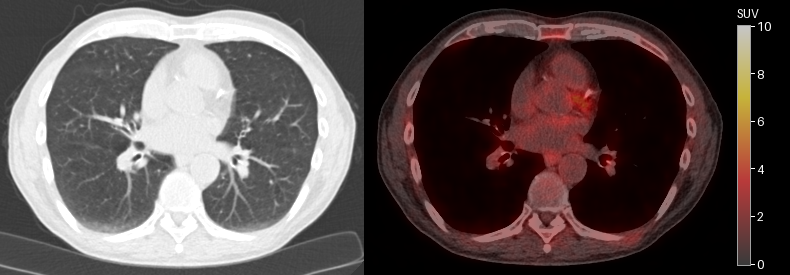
PET/CT with FDG, axial view (lung window); left: CT; right: fused PET/CT.
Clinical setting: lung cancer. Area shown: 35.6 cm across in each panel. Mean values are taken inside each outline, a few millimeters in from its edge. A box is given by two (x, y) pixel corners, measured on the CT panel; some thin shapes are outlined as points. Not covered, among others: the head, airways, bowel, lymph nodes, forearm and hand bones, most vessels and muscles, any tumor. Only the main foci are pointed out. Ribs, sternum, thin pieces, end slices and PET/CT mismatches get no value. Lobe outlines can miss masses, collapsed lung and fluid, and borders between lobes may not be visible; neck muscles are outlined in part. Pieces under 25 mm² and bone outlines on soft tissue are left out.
The slice passes through the chest.
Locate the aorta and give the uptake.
At (167, 85)-(201, 114) and (190, 154)-(218, 184); SUVmean 1.7.
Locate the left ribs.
Outline (262, 32) (271, 35) (278, 42) (292, 49) (297, 55) (298, 61) (264, 41) (260, 37) and (315, 86)-(325, 105) and (318, 118)-(326, 137) and (312, 149)-(322, 170) and (287, 186)-(306, 221) and outline (201, 207) (205, 217) (217, 227) (251, 238) (235, 239) (211, 233) (196, 215).
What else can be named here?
Right deep back muscles: (132, 232)-(172, 253); SUVmean 1.0
Right lower lobe: (49, 143)-(175, 233); SUVmean 0.5
Sternum: (167, 24)-(205, 39)
Right upper lobe: (58, 37)-(151, 76); SUVmean 0.5
Left atrium: (152, 115)-(215, 151); SUVmean 1.9
Left lower lobe: (202, 145)-(311, 231) and (216, 137)-(234, 147); SUVmean 0.5
Right atrium: (141, 68)-(165, 116); SUVmean 1.3
Left deep back muscles: (186, 232)-(232, 254); SUVmean 1.0
Right ventricle: (178, 52)-(220, 90); SUVmean 1.6
Right middle lobe: (45, 38)-(178, 148); SUVmean 0.5
Right ribs: (76, 26)-(108, 47) and (39, 83)-(51, 105) and (36, 123)-(44, 144) and (44, 158)-(52, 182) and (58, 203)-(80, 231) and outline (157, 205) (161, 208) (161, 216) (146, 233) (121, 241) (107, 239) (144, 224) (153, 215)
Left upper lobe: (206, 40)-(317, 156); SUVmean 0.4
Vertebrae (parts of three levels): (176, 192)-(198, 211) and (161, 214)-(172, 224) and (184, 217)-(195, 225) and (161, 225)-(195, 242) and (176, 245)-(181, 251)